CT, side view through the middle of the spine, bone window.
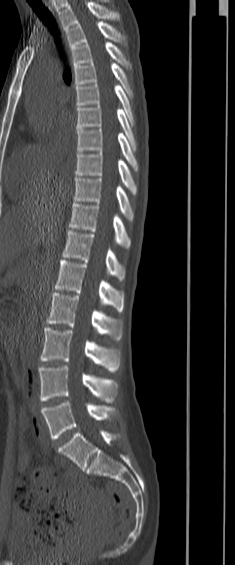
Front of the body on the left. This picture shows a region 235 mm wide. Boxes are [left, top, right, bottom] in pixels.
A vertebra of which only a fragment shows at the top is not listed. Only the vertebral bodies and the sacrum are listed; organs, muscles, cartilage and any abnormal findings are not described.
Vertebral bodies, top to bottom:
- T2: [59, 11, 74, 27]
- T3: [67, 28, 84, 44]
- T4: [71, 46, 91, 62]
- T5: [74, 66, 96, 83]
- T6: [77, 87, 99, 104]
- T7: [78, 108, 100, 126]
- T8: [78, 131, 101, 149]
- T9: [78, 155, 102, 175]
- T10: [74, 178, 100, 201]
- T11: [70, 204, 97, 229]
- T12: [64, 232, 92, 259]
- L1: [57, 263, 84, 290]
- L2: [49, 293, 77, 323]
- L3: [42, 330, 70, 360]
- L4: [40, 368, 67, 400]
- L5: [42, 403, 73, 437]
- Sacrum and coccyx: [59, 431, 142, 555]